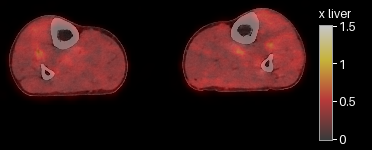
[18F]FDG PET/CT, transverse slice; PET fused with CT.
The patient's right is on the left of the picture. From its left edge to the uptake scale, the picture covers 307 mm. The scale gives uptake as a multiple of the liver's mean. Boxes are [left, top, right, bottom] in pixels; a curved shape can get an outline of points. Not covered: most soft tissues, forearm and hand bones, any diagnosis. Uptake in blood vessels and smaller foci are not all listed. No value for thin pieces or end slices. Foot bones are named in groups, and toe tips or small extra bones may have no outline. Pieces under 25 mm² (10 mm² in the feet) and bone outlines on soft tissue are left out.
Lower legs.
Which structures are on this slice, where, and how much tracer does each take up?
| Structure | Location | Uptake |
|---|---|---|
| left fibula | [262, 54, 273, 71] | - |
| right fibula | [41, 63, 54, 79] | - |
| left tibia | [231, 11, 260, 44] | mean uptake 0.1 times the liver's |
| right tibia | [50, 17, 78, 48] | mean uptake 0.1 times the liver's |